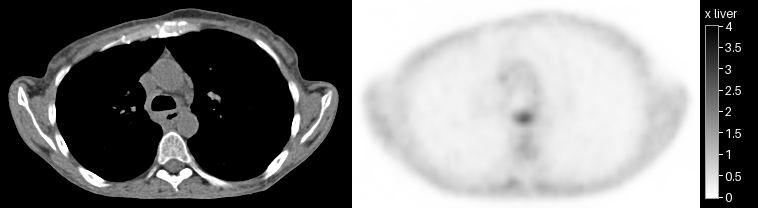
FDG PET/CT, axial slice; left: CT; right: PET, darker meaning more uptake.
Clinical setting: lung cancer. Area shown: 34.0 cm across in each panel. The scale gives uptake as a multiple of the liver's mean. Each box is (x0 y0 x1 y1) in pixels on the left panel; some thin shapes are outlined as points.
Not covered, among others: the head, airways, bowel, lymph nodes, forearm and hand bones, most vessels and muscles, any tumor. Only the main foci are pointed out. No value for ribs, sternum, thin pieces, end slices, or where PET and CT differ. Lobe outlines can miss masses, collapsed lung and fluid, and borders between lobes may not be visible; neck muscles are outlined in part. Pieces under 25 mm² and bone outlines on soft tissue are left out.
The slice passes through the chest.
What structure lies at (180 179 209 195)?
Left deep back muscles, mean uptake 1.1 times the liver's.
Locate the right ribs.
At (100 37 126 50) and (56 67 69 84) and (50 107 55 124) and (57 136 67 155) and (80 168 107 186).
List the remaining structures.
Right scapula: (18 89 55 148)
Right deep back muscles: (142 179 170 195); mean uptake 1.1 times the liver's
Right upper lobe: (56 39 164 176); mean uptake 0.3 times the liver's
Aorta: (153 59 184 90) and (176 110 198 136); mean uptake 0.7 times the liver's
Vertebrae (parts of two levels): (159 133 189 163) and (180 168 190 173) and (156 171 190 187); mean uptake 1.1 times the liver's
Left scapula: (302 93 330 140)
Right lower lobe: outline 159,127 161,136 146,169 126,180 103,178 126,164
Left upper lobe: (167 31 292 147); mean uptake 0.2 times the liver's
Left lower lobe: (188 130 281 180); mean uptake 0.3 times the liver's
Sternum: (156 22 184 37)
Left ribs: (256 40 278 63) and (290 84 298 101) and (291 116 298 136) and (265 151 286 178) and (190 160 219 185)
There is a focus of increased uptake in the chest, near the midline, next to the aorta (peak uptake 2.5 times the liver's mean), at (163 111 177 124).